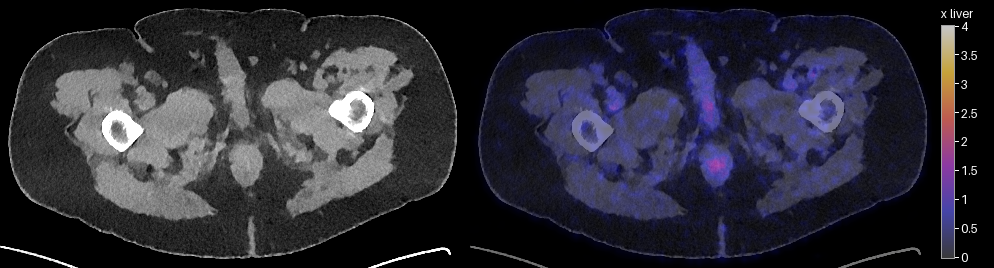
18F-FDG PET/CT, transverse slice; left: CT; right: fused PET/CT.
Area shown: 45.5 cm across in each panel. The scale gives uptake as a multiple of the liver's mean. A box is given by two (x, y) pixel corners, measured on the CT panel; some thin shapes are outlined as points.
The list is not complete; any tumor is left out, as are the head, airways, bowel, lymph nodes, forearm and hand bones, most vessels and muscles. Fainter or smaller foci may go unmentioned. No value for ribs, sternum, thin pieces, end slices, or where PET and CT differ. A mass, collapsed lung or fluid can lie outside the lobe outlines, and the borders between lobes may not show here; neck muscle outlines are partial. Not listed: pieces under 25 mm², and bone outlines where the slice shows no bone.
Upper thighs.
Anatomy and uptake:
- Left gluteus maximus: (291, 139)-(391, 212); mean uptake 0.3 times the liver's
- Right gluteus maximus: (93, 162)-(207, 217); mean uptake 0.3 times the liver's
- Left femur: (329, 89)-(374, 133); mean uptake 0.4 times the liver's
- Right femur: (102, 111)-(142, 151); mean uptake 0.4 times the liver's